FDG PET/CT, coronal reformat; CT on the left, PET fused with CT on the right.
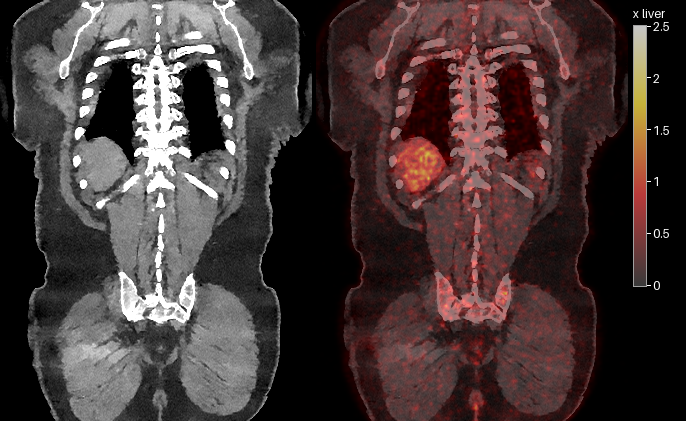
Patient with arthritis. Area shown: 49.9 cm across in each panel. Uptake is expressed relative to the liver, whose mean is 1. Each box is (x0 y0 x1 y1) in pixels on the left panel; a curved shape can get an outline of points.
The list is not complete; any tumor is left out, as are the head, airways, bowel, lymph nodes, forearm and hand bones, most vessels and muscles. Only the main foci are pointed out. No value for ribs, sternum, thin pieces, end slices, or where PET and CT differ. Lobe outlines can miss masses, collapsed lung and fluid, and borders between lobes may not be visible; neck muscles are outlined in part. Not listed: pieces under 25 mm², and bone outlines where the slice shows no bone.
The plane lies in the back part of the trunk.
On this slice:
Liver: (81 136 125 190); here 1.0 times the whole liver's mean
Left lower lobe: (182 59 223 156); mean uptake 0.3 times the liver's
Right lower lobe: (84 59 134 161); mean uptake 0.3 times the liver's
Left deep back muscles: (163 176 213 299) and (159 6 180 51); mean uptake 0.3 times the liver's
Right deep back muscles: (110 195 157 294) and (131 7 154 51) and (136 187 140 191); mean uptake 0.3 times the liver's
Left gluteus maximus: (182 285 253 411); mean uptake 0.2 times the liver's
Right gluteus maximus: (58 292 137 420); mean uptake 0.2 times the liver's
Right gluteus medius: (106 277 117 306)
Left ilium: (179 274 194 316); mean uptake 0.7 times the liver's
Right ilium: (118 271 137 319); mean uptake 0.6 times the liver's
Sacrum: (131 285 187 321); mean uptake 0.5 times the liver's
Left scapula: outline 229,0 234,1 233,4 229,4 224,9 224,15 235,26 239,38 242,40 244,53 252,67 252,75 249,78 245,74 244,55 239,45 238,35 234,27 230,23 226,23 222,12 213,1 218,5 223,5
Right scapula: outline 82,1 87,1 93,6 97,6 101,2 102,4 94,12 89,23 78,32 76,44 68,61 66,74 62,76 58,73 58,66 70,53 79,27 90,19 91,11 82,4; mean uptake 0.5 times the liver's
Vertebrae (parts of 17 levels): (153 4 160 9) and (155 16 159 24) and (155 32 158 40) and (154 44 160 54) and (138 49 146 58) and (168 49 175 59) and (148 55 165 66) and (140 65 174 80) and (159 77 171 90) and (143 79 154 93) and (161 91 170 110) and (144 92 154 108) and (141 109 156 129) and (160 109 174 130) and (143 127 177 148) and (143 146 176 166) and (144 165 168 190) and (167 165 174 175) and (146 184 151 193) and (169 184 173 190) and (155 194 164 206) and (158 215 163 231) and (157 236 163 250) and (155 251 160 266) and (155 270 160 280); mean uptake 0.4 times the liver's
Right ribs: (105 39 128 49) and (126 51 136 58) and (94 56 107 65) and (132 64 139 73) and (85 74 95 83) and (134 79 142 88) and (82 89 91 99) and (136 94 143 104) and (80 106 87 116) and (136 110 143 121) and (75 127 82 139) and (136 127 142 135) and (134 147 140 155) and (73 156 79 166) and (123 175 137 190) and (80 180 85 188) and (96 200 102 209)
Left ribs: (185 31 201 39) and (177 44 213 55) and (208 60 220 70) and (174 62 184 71) and (171 76 179 86) and (218 77 227 86) and (171 92 179 103) and (221 95 229 106) and (172 109 181 120) and (224 116 231 128) and (176 125 184 135) and (227 140 234 155) and (179 146 189 156) and (220 169 228 179) and outline 183,174 189,174 203,185 209,187 215,192 217,199 213,198 199,186 190,183